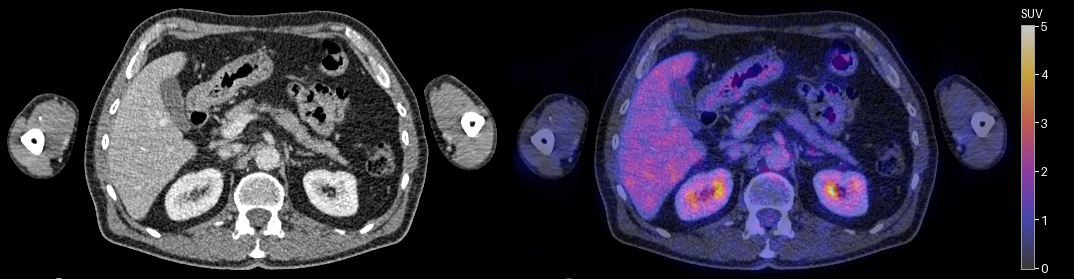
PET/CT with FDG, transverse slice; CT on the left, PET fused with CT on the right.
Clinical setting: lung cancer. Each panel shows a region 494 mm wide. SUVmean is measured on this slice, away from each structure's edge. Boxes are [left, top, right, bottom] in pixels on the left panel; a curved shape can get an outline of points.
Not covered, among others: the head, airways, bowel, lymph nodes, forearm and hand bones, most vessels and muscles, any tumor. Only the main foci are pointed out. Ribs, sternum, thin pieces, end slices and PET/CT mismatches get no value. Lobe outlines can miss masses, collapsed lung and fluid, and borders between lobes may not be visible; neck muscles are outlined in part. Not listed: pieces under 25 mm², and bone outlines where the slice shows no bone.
Abdomen.
Structures:
Left adrenal gland: [297, 149, 313, 154]
Gallbladder: [160, 77, 188, 130]; SUVmean about 0.9, below the liver
Left kidney: [303, 169, 357, 216]; SUVmean about 1.9, similar to the liver
Right kidney: [164, 167, 222, 219]; SUVmean about 2.2, above the liver
Liver: [107, 52, 196, 219]; SUVmean about 1.7
Pancreas: outline 248,100 253,100 255,106 267,104 275,114 291,112 311,138 330,141 347,163 338,162 298,142 270,111 252,108 221,128 224,114 235,104; SUVmean about 1.1, below the liver
Stomach: [191, 52, 273, 106]; SUVmean about 1.3, below the liver
Aorta: [255, 146, 279, 170]; SUVmean about 1.3, below the liver
Inferior vena cava: [218, 143, 240, 157]; SUVmean about 1.1, below the liver
Portal and splenic vein: [221, 114, 256, 137]; SUVmean about 1.0, below the liver
Left deep back muscles: [268, 228, 345, 259]; SUVmean about 0.5
Right deep back muscles: [169, 229, 250, 257]; SUVmean about 0.4
Right psoas: [226, 197, 233, 210]
Left humerus: [461, 112, 483, 136]; SUVmean about 0.5
Right humerus: [21, 128, 43, 153]; SUVmean about 0.6
Vertebrae (parts of two levels): [232, 174, 283, 237] and [215, 221, 222, 225] and [243, 224, 253, 233] and [264, 228, 274, 233] and [251, 248, 263, 256]; SUVmean about 1.0
Right ribs: [127, 58, 133, 77] and [111, 98, 119, 113] and [103, 134, 108, 148] and [107, 184, 114, 199] and [146, 229, 159, 236]
Left ribs: [378, 66, 388, 85] and [398, 103, 405, 116] and [403, 131, 407, 143] and [401, 174, 408, 188] and [361, 224, 373, 233]
On PET there is increased uptake at [318, 186, 324, 194], in or next to the left kidney (peak over SUV 5, where the scale ends).